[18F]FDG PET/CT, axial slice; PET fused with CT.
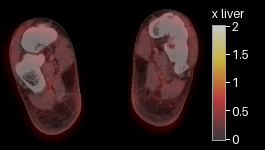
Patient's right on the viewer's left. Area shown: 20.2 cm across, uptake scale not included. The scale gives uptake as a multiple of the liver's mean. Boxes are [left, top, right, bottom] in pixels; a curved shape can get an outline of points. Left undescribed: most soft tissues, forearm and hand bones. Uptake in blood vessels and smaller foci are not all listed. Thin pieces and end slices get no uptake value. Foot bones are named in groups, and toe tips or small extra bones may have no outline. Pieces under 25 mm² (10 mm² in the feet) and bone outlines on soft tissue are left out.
The slice passes through the ankles or feet.
Left tarsal bones [149, 13, 187, 74]: mean uptake 0.1 times the liver's. Right tarsal bones [16, 24, 57, 93]: mean uptake 0.1 times the liver's.